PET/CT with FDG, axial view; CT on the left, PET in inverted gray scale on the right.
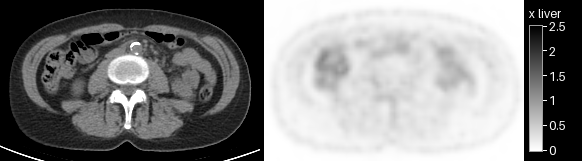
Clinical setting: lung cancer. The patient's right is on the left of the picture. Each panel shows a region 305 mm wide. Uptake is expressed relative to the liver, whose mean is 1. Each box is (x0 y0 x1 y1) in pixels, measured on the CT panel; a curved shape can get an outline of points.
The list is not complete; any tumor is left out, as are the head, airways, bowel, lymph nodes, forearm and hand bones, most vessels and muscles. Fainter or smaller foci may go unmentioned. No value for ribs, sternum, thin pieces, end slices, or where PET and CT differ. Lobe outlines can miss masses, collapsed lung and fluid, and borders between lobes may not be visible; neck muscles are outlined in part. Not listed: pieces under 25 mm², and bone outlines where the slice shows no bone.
Abdominal level.
[{"structure": "right kidney", "location": "(72 81 82 93)"}, {"structure": "aorta", "location": "(130 42 142 54)"}, {"structure": "left deep back muscles", "location": "(134 103 178 137)", "uptake": "mean uptake 0.2 times the liver's"}, {"structure": "right deep back muscles", "location": "(74 104 122 136)", "uptake": "mean uptake 0.3 times the liver's"}, {"structure": "left psoas", "location": "(150 63 166 92)", "uptake": "mean uptake 0.3 times the liver's"}, {"structure": "right psoas", "location": "(88 62 106 93)", "uptake": "mean uptake 0.3 times the liver's"}, {"structure": "vertebrae (parts of two levels)", "location": "(109 56 147 83) and (107 90 118 102) and (138 90 145 100) and outline 136,93 141,97 141,100 133,105 129,117 129,127 126,128 124,106 115,101 115,97 117,94 121,94 129,101"}]